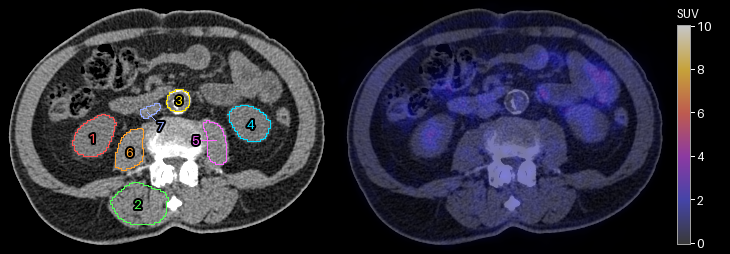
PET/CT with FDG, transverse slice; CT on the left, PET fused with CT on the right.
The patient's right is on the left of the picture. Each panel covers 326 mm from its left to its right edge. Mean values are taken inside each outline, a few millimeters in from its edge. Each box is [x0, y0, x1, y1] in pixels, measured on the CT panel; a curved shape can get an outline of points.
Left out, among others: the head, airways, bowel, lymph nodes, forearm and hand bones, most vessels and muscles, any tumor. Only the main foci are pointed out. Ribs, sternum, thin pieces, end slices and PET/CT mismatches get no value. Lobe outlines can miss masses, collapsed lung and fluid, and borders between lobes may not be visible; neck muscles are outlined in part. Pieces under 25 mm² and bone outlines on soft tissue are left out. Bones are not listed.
Abdominal level.
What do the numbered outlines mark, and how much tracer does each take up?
1: right kidney
2: right paraspinal muscles, mean SUV 0.7
3: aorta, mean SUV 1.2
4: left kidney
5: left psoas muscle, mean SUV 1.0
6: right psoas muscle, mean SUV 0.9
7: IVC
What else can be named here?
Left paraspinal muscles: [183, 177, 234, 221]; mean SUV 0.7